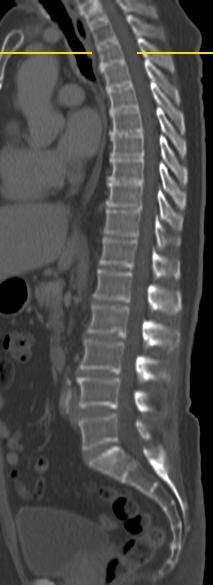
The yellow line on this side view shows where the following axial slice lies.
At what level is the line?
The slice is at T4.
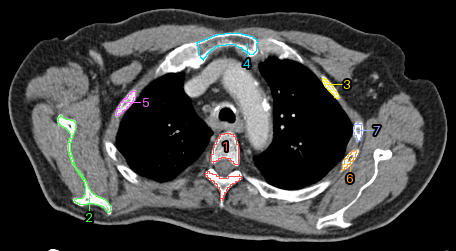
CT, axial slice, soft-tissue window.
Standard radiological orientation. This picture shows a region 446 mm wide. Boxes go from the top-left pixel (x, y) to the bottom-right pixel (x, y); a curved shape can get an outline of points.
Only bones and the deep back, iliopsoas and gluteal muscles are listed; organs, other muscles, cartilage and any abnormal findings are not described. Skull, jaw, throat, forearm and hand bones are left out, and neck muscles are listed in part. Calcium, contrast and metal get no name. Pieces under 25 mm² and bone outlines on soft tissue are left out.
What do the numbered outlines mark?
1: T4 vertebra
2: right scapula
3: left rib
4: sternum
5: right rib
6: left rib
7: left rib
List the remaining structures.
Part of T5: (230, 171) to (239, 175)
Left scapula: outline (377, 149) (389, 150) (391, 155) (377, 164) (374, 179) (360, 192) (356, 201) (344, 210) (342, 217) (348, 224) (319, 227) (317, 223) (320, 218) (350, 204) (373, 176) (374, 152)
Left deep back muscles: (228, 185) to (263, 209)
Right deep back muscles: (182, 181) to (216, 204)
Right ribs: (156, 43) to (202, 73) and (107, 144) to (115, 160) and (117, 167) to (136, 181)
Left ribs: (269, 40) to (303, 63) and outline (242, 162) (246, 163) (245, 169) (250, 175) (280, 190) (298, 191) (327, 184) (318, 194) (303, 200) (268, 197) (242, 173)